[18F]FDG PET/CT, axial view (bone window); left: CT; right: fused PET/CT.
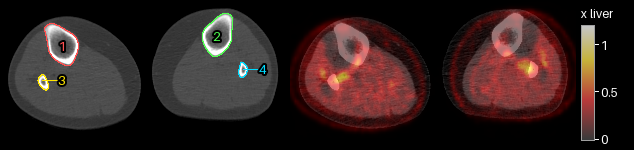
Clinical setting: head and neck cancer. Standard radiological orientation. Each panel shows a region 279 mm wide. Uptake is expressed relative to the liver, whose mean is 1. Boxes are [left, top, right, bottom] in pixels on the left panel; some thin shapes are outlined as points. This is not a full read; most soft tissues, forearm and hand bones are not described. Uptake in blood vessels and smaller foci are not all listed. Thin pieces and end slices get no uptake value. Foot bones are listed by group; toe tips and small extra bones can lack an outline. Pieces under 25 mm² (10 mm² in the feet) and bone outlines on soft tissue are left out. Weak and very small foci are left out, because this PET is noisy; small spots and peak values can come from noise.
Lower legs.
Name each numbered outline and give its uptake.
1: right tibia, mean uptake 0.2 times the liver's
2: left tibia, mean uptake 0.2 times the liver's
3: right fibula
4: left fibula